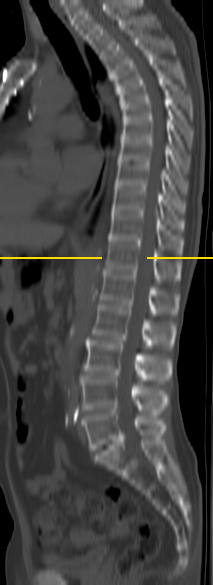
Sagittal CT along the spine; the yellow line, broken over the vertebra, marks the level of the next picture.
Level: T12.
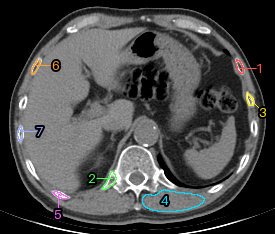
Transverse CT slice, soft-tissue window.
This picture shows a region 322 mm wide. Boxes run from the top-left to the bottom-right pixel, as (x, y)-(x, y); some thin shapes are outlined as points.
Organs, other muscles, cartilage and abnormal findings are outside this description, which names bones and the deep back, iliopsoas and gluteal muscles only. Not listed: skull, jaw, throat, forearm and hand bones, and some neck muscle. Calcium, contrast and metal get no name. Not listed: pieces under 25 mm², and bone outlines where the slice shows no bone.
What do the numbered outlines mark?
1: left rib 7
2: right rib 12
3: left rib 8
4: left paraspinal muscles
5: right rib 11
6: right rib 7
7: right rib 9
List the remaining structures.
T12: (114, 146)-(158, 196)
Left rib 9: (251, 121)-(256, 135)
Left rib 10: (238, 155)-(248, 171)
Left rib 11: (209, 184)-(222, 192)
Left rib 12: (157, 170)-(175, 188)
Right rib 8: (19, 96)-(26, 109)
Right rib 10: (26, 160)-(37, 178)
Right paraspinal muscles: (75, 192)-(132, 211)